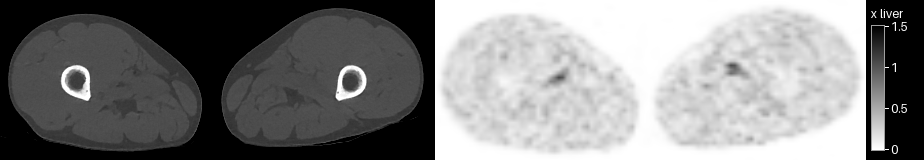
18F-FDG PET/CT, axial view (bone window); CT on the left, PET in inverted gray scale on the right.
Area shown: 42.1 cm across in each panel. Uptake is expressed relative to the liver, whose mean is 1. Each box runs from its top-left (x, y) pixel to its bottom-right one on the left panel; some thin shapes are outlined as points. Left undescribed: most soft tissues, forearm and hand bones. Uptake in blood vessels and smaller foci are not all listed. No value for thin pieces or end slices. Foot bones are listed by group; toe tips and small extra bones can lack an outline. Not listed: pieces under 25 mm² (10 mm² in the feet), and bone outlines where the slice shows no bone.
Thigh level.
Anatomy and uptake:
Left femur: (336, 63) to (367, 100); mean uptake 0.1 times the liver's
Right femur: (60, 63) to (91, 100); mean uptake 0.1 times the liver's